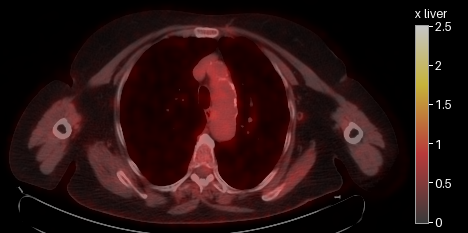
18F-FDG PET/CT, transverse slice; PET fused with CT.
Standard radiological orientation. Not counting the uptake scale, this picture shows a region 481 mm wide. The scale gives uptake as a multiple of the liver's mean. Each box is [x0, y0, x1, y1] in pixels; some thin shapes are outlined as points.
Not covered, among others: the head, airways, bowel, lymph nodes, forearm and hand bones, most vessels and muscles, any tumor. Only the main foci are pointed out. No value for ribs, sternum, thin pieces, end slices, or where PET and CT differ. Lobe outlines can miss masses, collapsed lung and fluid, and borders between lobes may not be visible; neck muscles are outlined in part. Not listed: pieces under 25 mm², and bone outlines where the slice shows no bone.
The slice passes through the chest.
Left lower lobe, [215, 143, 272, 188], mean uptake 0.3 times the liver's. The right lower lobe is at [148, 156, 190, 184]. The left upper lobe is at [219, 38, 289, 165], mean uptake 0.2 times the liver's. Right upper lobe, [121, 38, 214, 176], mean uptake 0.2 times the liver's. The aorta is at [207, 61, 235, 140], mean uptake 0.7 times the liver's. Left deep back muscles: [204, 185, 226, 201]. The right deep back muscles are at [177, 183, 198, 199], mean uptake 0.4 times the liver's. The left humerus is at [345, 122, 362, 143], mean uptake 0.2 times the liver's. The right humerus is at [53, 118, 70, 138], mean uptake 0.2 times the liver's. The left scapula is at [263, 185, 282, 199]. Right scapula: [117, 171, 146, 197]. Sternum: [194, 27, 218, 37]. The vertebrae (parts of two levels) are at [192, 136, 214, 167] and [192, 174, 213, 182] and [191, 177, 207, 190] and [214, 183, 224, 192], mean uptake 0.7 times the liver's. Right ribs: [117, 73, 126, 102] and [117, 124, 124, 145] and [128, 160, 140, 176] and [156, 167, 191, 191]. The left ribs are at [275, 66, 287, 87] and [289, 101, 294, 118] and [284, 134, 290, 152] and [214, 168, 230, 191] and [248, 171, 275, 191].